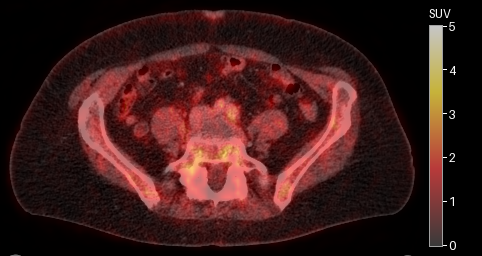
[18F]FDG PET/CT, transverse slice; PET fused with CT.
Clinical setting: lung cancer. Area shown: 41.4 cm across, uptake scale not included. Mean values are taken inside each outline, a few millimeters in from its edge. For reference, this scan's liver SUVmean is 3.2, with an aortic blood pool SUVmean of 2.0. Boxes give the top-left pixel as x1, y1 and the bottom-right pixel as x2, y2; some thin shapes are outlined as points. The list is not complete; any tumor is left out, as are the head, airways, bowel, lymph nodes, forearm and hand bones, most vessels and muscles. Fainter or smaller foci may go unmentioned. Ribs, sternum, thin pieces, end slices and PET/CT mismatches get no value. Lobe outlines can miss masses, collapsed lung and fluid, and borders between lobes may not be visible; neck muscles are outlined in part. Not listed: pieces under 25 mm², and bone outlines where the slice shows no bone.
Pelvic level.
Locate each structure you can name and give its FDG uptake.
The left common iliac artery is at x1=226 y1=104 x2=239 y2=120. Right common iliac artery: x1=214 y1=101 x2=224 y2=114. Right common iliac vein: x1=189 y1=113 x2=202 y2=126. Left deep back muscles, x1=225 y1=196 x2=271 y2=220, SUVmean about 1.0. Right deep back muscles x1=163 y1=190 x2=210 y2=220: SUVmean about 1.0. The left gluteus medius is at outline 354,124 356,140 347,163 321,183 298,192 298,182 306,171, SUVmean about 0.9. The right gluteus medius is at outline 86,151 93,151 113,165 127,179 130,187 126,189 101,177 89,163, SUVmean about 1.0. Left psoas, x1=251 y1=110 x2=285 y2=144, SUVmean about 1.4. Left iliacus: x1=295 y1=124 x2=327 y2=157. The right psoas is at x1=152 y1=108 x2=182 y2=147, SUVmean about 1.3. Left ilium, outline 338,79 348,82 356,96 351,102 350,126 302,173 291,192 290,201 280,209 274,201 278,175 302,158 325,134 332,115 332,88, SUVmean about 1.6. Right ilium, outline 95,90 99,90 102,96 103,129 108,140 153,182 159,201 151,209 141,200 128,178 89,146 81,135 78,110, SUVmean about 1.5. Sacrum: x1=258 y1=176 x2=267 y2=184. Vertebra x1=166 y1=136 x2=265 y2=203: SUVmean about 2.1.